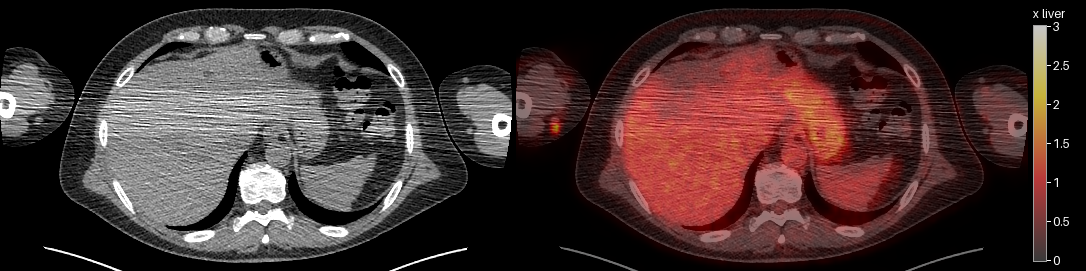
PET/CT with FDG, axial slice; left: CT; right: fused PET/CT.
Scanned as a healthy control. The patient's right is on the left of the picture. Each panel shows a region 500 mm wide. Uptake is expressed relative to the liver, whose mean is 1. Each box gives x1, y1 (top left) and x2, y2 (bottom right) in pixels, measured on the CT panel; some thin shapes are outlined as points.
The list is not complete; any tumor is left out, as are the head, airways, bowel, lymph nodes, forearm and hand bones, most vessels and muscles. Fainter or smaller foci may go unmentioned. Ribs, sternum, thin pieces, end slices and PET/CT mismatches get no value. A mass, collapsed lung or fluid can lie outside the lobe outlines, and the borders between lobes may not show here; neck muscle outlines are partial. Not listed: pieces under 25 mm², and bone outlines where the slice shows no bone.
Level of the lung bases and upper abdomen.
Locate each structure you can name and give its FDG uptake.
Liver x1=109 y1=48 x2=291 y2=224: mean uptake on this slice 1.0 times the whole liver's mean. Left lower lobe outline 293,173 301,192 328,210 354,211 378,204 366,215 349,223 319,223 302,212 293,200 288,187: mean uptake 0.3 times the liver's. Right lower lobe at outline 245,151 246,157 238,170 234,198 228,212 205,229 175,229 173,227 195,224 218,206 226,193 230,173. Right middle lobe at x1=143 y1=42 x2=189 y2=64. Left upper lobe: x1=342 y1=42 x2=387 y2=72. The spleen is at x1=301 y1=156 x2=372 y2=209, mean uptake 0.8 times the liver's. Stomach, x1=288 y1=87 x2=327 y2=155 and x1=264 y1=50 x2=280 y2=69, mean uptake 1.3 times the liver's. Aorta, x1=265 y1=142 x2=292 y2=167, mean uptake 1.0 times the liver's. The inferior vena cava is at x1=235 y1=131 x2=254 y2=149. The left deep back muscles are at x1=271 y1=223 x2=320 y2=245, mean uptake 0.3 times the liver's. Right deep back muscles x1=214 y1=223 x2=260 y2=247: mean uptake 0.3 times the liver's. The left humerus is at x1=492 y1=113 x2=511 y2=136, mean uptake 0.3 times the liver's. The right humerus is at x1=0 y1=92 x2=16 y2=118, mean uptake 0.2 times the liver's. Sternum at x1=249 y1=34 x2=260 y2=38. Vertebrae (parts of two levels) x1=240 y1=168 x2=285 y2=204 and x1=234 y1=211 x2=293 y2=230 and x1=263 y1=234 x2=268 y2=242: mean uptake 0.4 times the liver's. Right ribs: x1=117 y1=68 x2=133 y2=85 and x1=100 y1=120 x2=106 y2=145 and x1=114 y1=182 x2=134 y2=213 and x1=184 y1=231 x2=214 y2=241. Left ribs at x1=389 y1=66 x2=404 y2=88 and x1=406 y1=125 x2=411 y2=151 and x1=381 y1=182 x2=400 y2=210 and x1=320 y1=226 x2=347 y2=236.